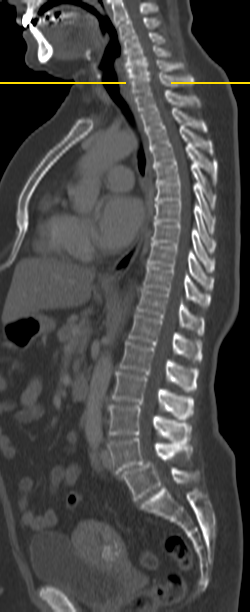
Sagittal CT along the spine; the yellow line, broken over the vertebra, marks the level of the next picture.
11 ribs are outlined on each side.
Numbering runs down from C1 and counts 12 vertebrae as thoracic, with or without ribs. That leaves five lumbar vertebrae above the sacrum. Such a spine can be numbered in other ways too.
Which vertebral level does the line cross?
The slice is at C7.
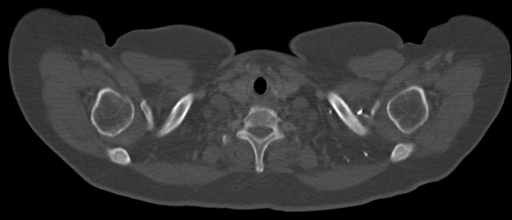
CT, axial slice, bone window.
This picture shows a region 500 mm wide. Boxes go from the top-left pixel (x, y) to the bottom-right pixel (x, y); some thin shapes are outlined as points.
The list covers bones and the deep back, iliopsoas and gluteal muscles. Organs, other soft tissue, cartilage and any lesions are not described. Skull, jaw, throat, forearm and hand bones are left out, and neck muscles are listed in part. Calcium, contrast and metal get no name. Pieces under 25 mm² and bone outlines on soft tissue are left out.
C7: outline (253, 106) (275, 111) (281, 120) (277, 122) (279, 128) (284, 123) (295, 126) (294, 130) (285, 130) (283, 138) (273, 139) (264, 148) (261, 172) (256, 170) (252, 145) (236, 136) (244, 127) (242, 120) and (229, 120) to (238, 129). The part of T1 is at (222, 134) to (229, 142). The left clavicle is at outline (328, 92) (340, 97) (371, 132) (360, 135) (349, 128) (328, 100) (325, 94). The right clavicle is at outline (192, 92) (196, 94) (177, 126) (164, 135) (155, 135) (178, 101). Left humerus at (386, 85) to (428, 133). Right humerus at (91, 87) to (134, 137). Left scapula at (391, 142) to (414, 161) and outline (376, 101) (378, 106) (372, 118) (377, 124) (389, 126) (392, 129) (391, 133) (371, 130) (365, 125) (366, 115) (370, 113). Right scapula at outline (143, 100) (152, 112) (157, 129) (154, 133) (146, 131) (131, 136) (129, 134) (133, 128) (142, 126) (146, 122) (140, 105) and (106, 147) to (130, 165). Left paraspinal muscles: (266, 141) to (293, 168). Right paraspinal muscles at (226, 141) to (251, 167).